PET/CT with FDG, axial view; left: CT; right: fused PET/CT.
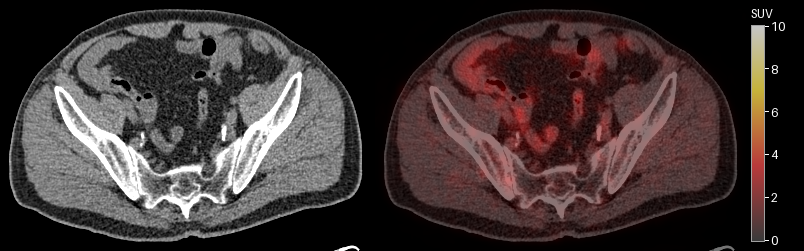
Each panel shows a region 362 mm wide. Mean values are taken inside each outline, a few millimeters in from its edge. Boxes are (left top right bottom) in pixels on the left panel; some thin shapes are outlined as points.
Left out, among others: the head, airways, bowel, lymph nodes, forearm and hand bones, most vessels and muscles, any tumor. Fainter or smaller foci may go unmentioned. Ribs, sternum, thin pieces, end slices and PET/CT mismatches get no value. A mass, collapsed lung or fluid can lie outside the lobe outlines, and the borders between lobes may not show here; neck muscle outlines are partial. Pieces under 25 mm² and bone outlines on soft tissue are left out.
The slice passes through the pelvis.
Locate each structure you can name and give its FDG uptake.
Structures:
Left iliac artery: (230 96 237 103)
Right iliac artery: (122 99 132 108)
Left iliac vein: (225 107 237 126)
Right iliac vein: (127 109 137 121)
Left deep back muscles: (195 203 220 222); SUVmean about 0.8
Right deep back muscles: (150 204 178 225); SUVmean about 0.9
Left gluteus maximus: outline 332,155 338,159 338,172 332,182 318,188 276,195 245,214 233,215 230,212 233,204 273,173; SUVmean about 0.7
Right gluteus maximus: (32 170 144 223); SUVmean about 0.7
Left gluteus medius: (267 79 340 168); SUVmean about 0.9
Right gluteus medius: (24 102 104 178); SUVmean about 0.8
Left gluteus minimus: outline 309,76 318,79 314,112 295,134 278,141 278,136 301,105 304,82; SUVmean about 0.9
Right gluteus minimus: outline 45,90 51,93 60,120 91,150 94,158 79,154 50,131 41,112 41,96; SUVmean about 0.8
Left iliopsoas: (238 61 297 121); SUVmean about 0.8
Right iliopsoas: (58 76 123 131); SUVmean about 0.9
Left ilium: outline 298,72 301,75 300,92 291,121 271,142 248,183 240,191 233,191 239,141 253,122 270,111 289,79; SUVmean about 0.9
Right ilium: outline 55,87 61,87 71,96 95,126 123,142 134,167 137,183 134,197 122,191 95,152 68,128 56,100; SUVmean about 1.1
Sacrum: (130 142 238 217); SUVmean about 0.9